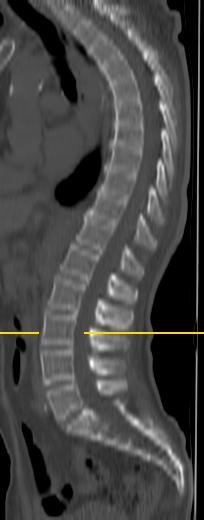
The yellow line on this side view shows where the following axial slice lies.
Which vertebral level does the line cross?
The line runs through the body of L3.
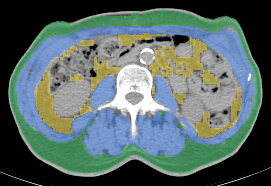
CT, axial slice, soft-tissue window, with three tissues tinted.
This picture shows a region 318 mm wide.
Tissue areas on this L3 slice:
Yellow: visceral fat, 56 cm²
Green: subcutaneous fat, 110 cm²
Blue: skeletal muscle, 146 cm²